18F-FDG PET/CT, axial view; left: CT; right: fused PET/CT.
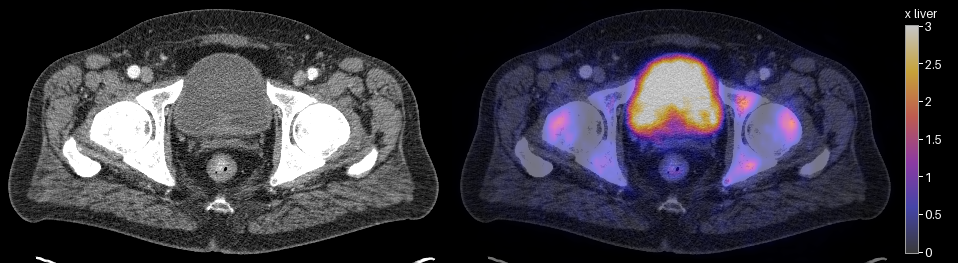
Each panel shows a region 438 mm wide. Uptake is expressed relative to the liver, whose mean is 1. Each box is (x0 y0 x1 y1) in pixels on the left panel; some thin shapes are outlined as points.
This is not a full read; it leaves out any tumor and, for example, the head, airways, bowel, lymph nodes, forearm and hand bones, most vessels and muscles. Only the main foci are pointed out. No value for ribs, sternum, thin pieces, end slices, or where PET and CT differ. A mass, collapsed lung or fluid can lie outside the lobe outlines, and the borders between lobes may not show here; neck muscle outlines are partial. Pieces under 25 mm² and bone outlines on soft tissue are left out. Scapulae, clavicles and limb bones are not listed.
Pelvic level.
On this slice:
Left iliac or femoral artery: (308 67 317 79)
Right iliac or femoral artery: (127 66 139 77)
Left iliac or femoral vein: (292 71 307 85)
Right iliac or femoral vein: (140 67 153 82)
Left gluteus maximus: (249 167 407 233); mean uptake 0.1 times the liver's
Right gluteus maximus: (37 163 191 230); mean uptake 0.2 times the liver's
Right gluteus medius: (46 114 68 156); mean uptake 0.2 times the liver's
Left iliopsoas: (318 72 353 99); mean uptake 0.2 times the liver's
Right iliopsoas: (101 71 128 91); mean uptake 0.2 times the liver's
Left hip bone: (268 83 325 187); mean uptake 0.9 times the liver's
Right hip bone: outline 180,80 182,88 163,114 163,159 171,177 170,185 166,185 124,162 123,157 146,142 151,134 151,124 151,134 154,134 155,120 151,111 144,111 139,103 137,105 135,97; mean uptake 0.6 times the liver's
Coccyx or lowest sacrum: (208 198 231 211)
There is also increased uptake at (179 58 266 129) (peak above 3 times the liver's mean, the top of the scale).